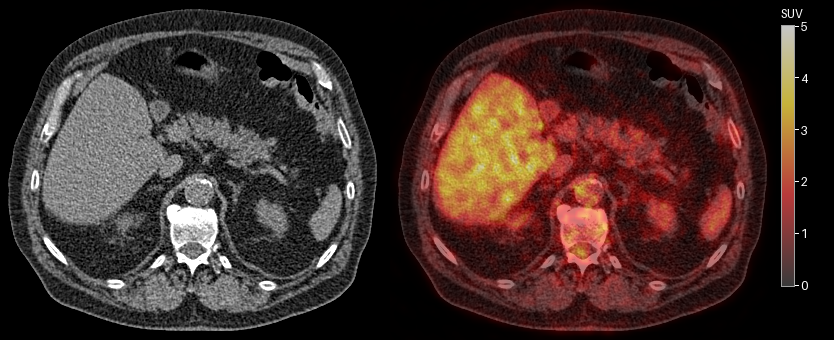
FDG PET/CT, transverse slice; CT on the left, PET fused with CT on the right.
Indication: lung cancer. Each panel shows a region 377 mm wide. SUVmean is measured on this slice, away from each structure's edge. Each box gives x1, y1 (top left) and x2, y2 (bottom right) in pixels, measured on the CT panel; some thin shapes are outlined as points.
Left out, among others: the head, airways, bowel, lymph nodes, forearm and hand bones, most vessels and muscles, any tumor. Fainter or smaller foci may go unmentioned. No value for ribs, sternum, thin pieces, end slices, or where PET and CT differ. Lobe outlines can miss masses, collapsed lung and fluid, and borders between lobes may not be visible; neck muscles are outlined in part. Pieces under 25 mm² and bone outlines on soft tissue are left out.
Abdominal level.
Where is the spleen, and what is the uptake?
At x1=310 y1=185 x2=341 y2=239; SUVmean about 1.9.
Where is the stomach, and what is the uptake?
At x1=173 y1=48 x2=217 y2=78; SUVmean about 0.4.
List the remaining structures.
Pancreas: x1=175 y1=111 x2=275 y2=161; SUVmean about 1.4
Right ribs: x1=41 y1=130 x2=51 y2=139 and x1=32 y1=170 x2=38 y2=187 and x1=44 y1=236 x2=66 y2=263 and x1=150 y1=256 x2=165 y2=267 and x1=107 y1=280 x2=123 y2=287
Left deep back muscles: x1=198 y1=270 x2=260 y2=309; SUVmean about 0.9
Inferior vena cava: x1=159 y1=154 x2=183 y2=176; SUVmean about 1.7
Right deep back muscles: x1=122 y1=270 x2=184 y2=307; SUVmean about 0.8
Right adrenal gland: x1=152 y1=185 x2=161 y2=189
Left ribs: x1=338 y1=117 x2=349 y2=146 and x1=347 y1=180 x2=354 y2=198 and x1=318 y1=244 x2=337 y2=266 and x1=219 y1=256 x2=231 y2=267 and x1=259 y1=282 x2=275 y2=289
Left adrenal gland: x1=227 y1=180 x2=243 y2=201
Liver: x1=42 y1=73 x2=164 y2=222; SUVmean about 2.9
Right kidney: x1=115 y1=211 x2=141 y2=233
Aorta: x1=184 y1=177 x2=214 y2=204; SUVmean about 2.2
Vertebra: x1=169 y1=208 x2=217 y2=247 and x1=178 y1=253 x2=208 y2=273; SUVmean about 2.2
Left kidney: x1=255 y1=199 x2=288 y2=232; SUVmean about 1.8
Portal and splenic vein: x1=165 y1=123 x2=191 y2=141 and x1=261 y1=163 x2=285 y2=182; SUVmean about 1.7